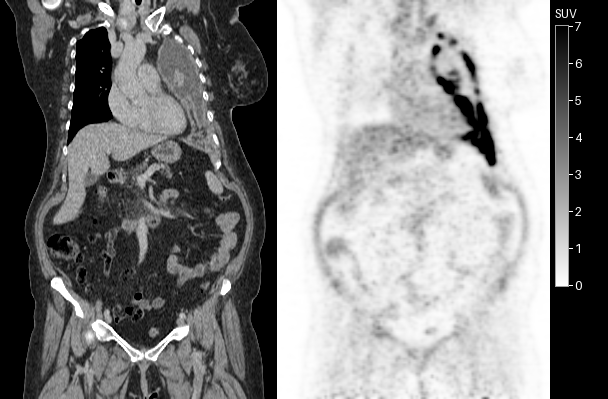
PET/CT with FDG, coronal view; CT on the left, PET in inverted gray scale on the right.
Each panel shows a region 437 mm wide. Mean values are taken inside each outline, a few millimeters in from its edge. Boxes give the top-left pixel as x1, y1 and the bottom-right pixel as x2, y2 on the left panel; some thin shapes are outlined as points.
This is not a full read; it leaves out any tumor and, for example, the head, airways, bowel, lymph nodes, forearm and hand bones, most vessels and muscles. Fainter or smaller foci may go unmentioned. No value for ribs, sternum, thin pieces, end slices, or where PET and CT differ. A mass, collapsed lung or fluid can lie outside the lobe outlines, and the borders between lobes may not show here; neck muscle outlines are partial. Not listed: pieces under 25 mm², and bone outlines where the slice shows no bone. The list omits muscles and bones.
The plane lies in the middle of the trunk.
Gallbladder, x1=83 y1=172 x2=98 y2=184, mean SUV 1.4. Liver outline 91,124 117,124 136,133 156,135 164,139 142,149 139,153 126,160 115,160 112,152 107,149 104,152 109,161 107,169 103,173 96,175 91,173 89,168 83,176 85,196 74,218 61,224 53,224 53,217 60,209 68,190 68,146 79,132 79,129: mean SUV 2.2. The lower lobe of the right lung is at outline 98,118 106,118 107,121 88,123 87,125 80,126 72,138 67,141 69,127 78,126 79,124 90,122 91,120 97,120. Middle lobe of the right lung, x1=69 y1=81 x2=111 y2=126, mean SUV 0.7. Upper lobe of the right lung, x1=75 y1=26 x2=111 y2=83, mean SUV 0.6. Pancreas x1=124 y1=163 x2=146 y2=188 and x1=160 y1=165 x2=171 y2=177 and x1=122 y1=199 x2=128 y2=209 and x1=136 y1=200 x2=139 y2=205: mean SUV 1.1. The spleen is at x1=205 y1=170 x2=222 y2=194, mean SUV 2.6. Stomach with its contents x1=151 y1=140 x2=180 y2=162: mean SUV 2.2. Left lobe of the thyroid at x1=136 y1=6 x2=147 y2=18. The right lobe of the thyroid is at x1=121 y1=0 x2=135 y2=16. The heart muscle is at x1=142 y1=92 x2=186 y2=136, mean SUV 1.8. Right atrium, x1=107 y1=86 x2=135 y2=126, mean SUV 1.7. Left ventricle, x1=157 y1=101 x2=182 y2=132 and x1=144 y1=99 x2=147 y2=104, mean SUV 2.2. Right ventricle x1=133 y1=105 x2=154 y2=132: mean SUV 1.9. Aorta x1=116 y1=41 x2=145 y2=98 and x1=136 y1=223 x2=147 y2=248 and x1=140 y1=215 x2=142 y2=218: mean SUV 1.7. The left external iliac or femoral artery is at x1=179 y1=311 x2=184 y2=317. Right common iliac artery: x1=138 y1=251 x2=144 y2=263. Right external iliac artery at x1=104 y1=309 x2=109 y2=314. Left external iliac or femoral vein: x1=176 y1=317 x2=182 y2=325. Right external iliac or femoral vein: x1=105 y1=315 x2=111 y2=321. Portal or splenic vein x1=136 y1=165 x2=159 y2=183 and x1=105 y1=150 x2=111 y2=154: mean SUV 1.4. Pulmonary trunk, x1=138 y1=64 x2=159 y2=93, mean SUV 1.7.
Increased uptake in the chest, left of the midline covers x1=154 y1=64 x2=218 y2=166 (peak above the display maximum of SUV 7). Focal uptake in the chest, left of the midline, at x1=154 y1=45 x2=164 y2=59: peak above the display maximum of SUV 7. There is a focus of increased uptake in the chest, left of the midline (peak above the display maximum of SUV 7), at x1=182 y1=51 x2=200 y2=83. There is a focus of increased uptake in the chest, left of the midline, next to a left rib (peak above the display maximum of SUV 7), at x1=159 y1=32 x2=168 y2=38. Focal uptake in the chest, left of the midline, next to a left rib, at x1=196 y1=86 x2=202 y2=96: SUV up to 6.0 here. A focus of increased uptake lies in the chest, left of the midline, next to a left rib, at x1=171 y1=37 x2=179 y2=46; SUV up to 5.8 here.